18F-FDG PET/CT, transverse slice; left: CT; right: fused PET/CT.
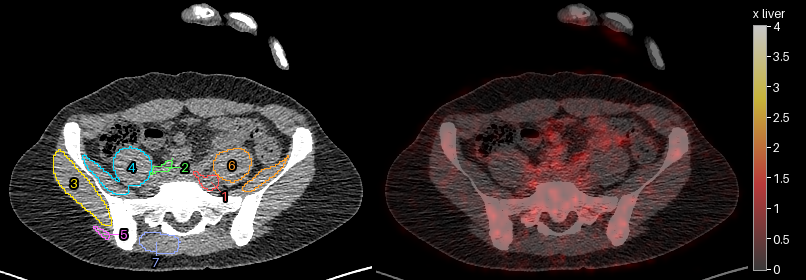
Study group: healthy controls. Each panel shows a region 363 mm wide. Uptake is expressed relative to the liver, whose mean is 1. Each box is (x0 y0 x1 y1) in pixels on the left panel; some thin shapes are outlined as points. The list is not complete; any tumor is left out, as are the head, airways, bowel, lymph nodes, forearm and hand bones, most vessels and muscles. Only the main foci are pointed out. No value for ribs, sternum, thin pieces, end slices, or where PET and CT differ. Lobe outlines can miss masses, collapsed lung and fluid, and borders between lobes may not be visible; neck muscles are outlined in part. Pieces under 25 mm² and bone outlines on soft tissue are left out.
The slice passes through the pelvis.
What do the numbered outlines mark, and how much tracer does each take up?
1: left iliac vein
2: right iliac artery
3: right gluteus medius, about 0.2 x liver
4: right iliopsoas muscle, about 0.2 x liver
5: right gluteus maximus
6: left psoas and iliacus, about 0.2 x liver
7: right paraspinal muscles, about 0.2 x liver
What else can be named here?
Right iliac vein: (147 174 160 185)
Left paraspinal muscles: (187 231 228 253); about 0.2 x liver
Left gluteus medius: (256 157 312 225); about 0.2 x liver
Left iliac bone: outline 298,128 308,129 311,134 311,151 261,194 252,220 251,237 246,244 236,244 230,231 242,201 247,195 260,191 286,167 293,150 293,134; about 0.6 x liver
Right iliac bone: outline 72,121 80,129 78,150 87,170 105,191 121,198 124,210 134,220 135,240 131,250 116,244 109,201 65,148 65,124; about 0.6 x liver
Sacrum: (124 181 241 236); about 0.7 x liver